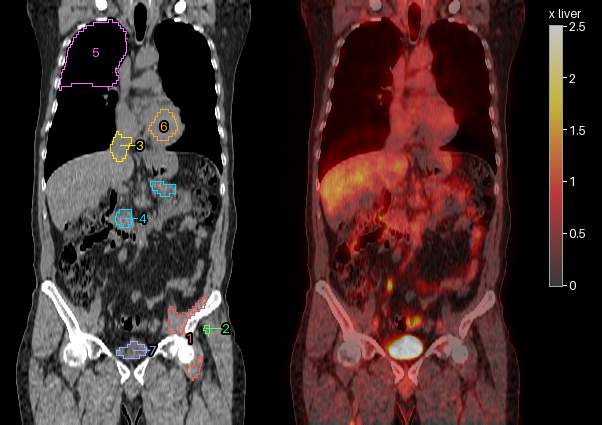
FDG PET/CT, coronal view; left: CT; right: fused PET/CT.
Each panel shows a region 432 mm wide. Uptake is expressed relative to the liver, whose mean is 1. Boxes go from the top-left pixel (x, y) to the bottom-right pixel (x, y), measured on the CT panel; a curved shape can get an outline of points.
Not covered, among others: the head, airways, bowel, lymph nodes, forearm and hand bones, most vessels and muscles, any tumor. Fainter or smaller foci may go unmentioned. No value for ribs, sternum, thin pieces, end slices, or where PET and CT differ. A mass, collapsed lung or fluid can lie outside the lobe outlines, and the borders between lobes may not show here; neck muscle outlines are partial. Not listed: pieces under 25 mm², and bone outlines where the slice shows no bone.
The plane lies in the middle of the trunk.
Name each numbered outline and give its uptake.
1: left iliopsoas, mean uptake 0.3 times the liver's
2: left gluteus minimus
3: inferior vena cava
4: pancreas, mean uptake 0.8 times the liver's
5: right upper lobe, mean uptake 0.2 times the liver's
6: left ventricle, mean uptake 0.8 times the liver's
7: urinary bladder, peak above 2.5 times the liver's mean, the top of the scale
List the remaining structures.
Liver: (46, 150) to (133, 230); here 1.0 times the whole liver's mean
Left lower lobe: (168, 122) to (221, 171); mean uptake 0.1 times the liver's
Right lower lobe: (45, 103) to (115, 180); mean uptake 0.3 times the liver's
Right middle lobe: (57, 84) to (118, 115); mean uptake 0.3 times the liver's
Left upper lobe: (155, 22) to (216, 133); mean uptake 0.2 times the liver's
Stomach: (143, 150) to (178, 177); mean uptake 0.6 times the liver's
Left thyroid lobe: (148, 0) to (154, 24)
Right thyroid lobe: (128, 3) to (133, 24)
Myocardium: outline (165, 103) (171, 103) (172, 106) (177, 106) (179, 109) (184, 125) (183, 133) (179, 140) (176, 140) (171, 146) (153, 146) (146, 136) (146, 131) (150, 131) (157, 141) (168, 141) (169, 137) (172, 137) (178, 130) (173, 112) (169, 111) (168, 108) (162, 108)
Left atrium: (141, 100) to (159, 127) and (135, 100) to (139, 105)
Right atrium: (115, 103) to (137, 136); mean uptake 0.8 times the liver's
Aorta: (134, 50) to (158, 68) and (138, 234) to (145, 249); mean uptake 0.8 times the liver's
Left iliac artery: (163, 319) to (167, 324)
Left external iliac or femoral vein: (162, 325) to (167, 333)
Right external iliac vein: (97, 322) to (103, 333)
Portal and splenic vein: (112, 184) to (128, 193) and (152, 191) to (155, 193)
Pulmonary artery: (130, 72) to (157, 86); mean uptake 0.8 times the liver's
Right gluteus medius: (32, 303) to (47, 346); mean uptake 0.4 times the liver's
Right gluteus minimus: (45, 297) to (60, 336); mean uptake 0.4 times the liver's
Right iliopsoas: (64, 300) to (99, 333) and (64, 369) to (77, 383); mean uptake 0.4 times the liver's
Left ilium: outline (213, 291) (219, 291) (220, 299) (218, 305) (212, 308) (208, 315) (201, 315) (197, 319) (194, 330) (188, 336) (185, 333) (187, 322) (192, 316) (196, 316) (197, 312) (201, 311); mean uptake 0.4 times the liver's
Left hip bone around the acetabulum: (151, 334) to (182, 355); mean uptake 0.5 times the liver's
Left pubic bone: (134, 356) to (149, 383)
Right hip bone around the acetabulum: outline (45, 281) (52, 281) (60, 299) (63, 300) (71, 315) (74, 316) (81, 333) (97, 337) (97, 340) (101, 341) (110, 355) (105, 352) (104, 355) (90, 358) (82, 346) (72, 343) (66, 322) (59, 315) (51, 297) (42, 290) (42, 284); mean uptake 0.5 times the liver's
Right pubic bone: (116, 359) to (129, 383)
Left clavicle: (176, 3) to (185, 11)
Right clavicle: (96, 0) to (106, 8)
Left femur: (178, 344) to (193, 365)
Right femur: (64, 344) to (86, 365); mean uptake 0.2 times the liver's
Right ribs: (97, 19) to (106, 21) and (78, 25) to (84, 30) and (63, 41) to (69, 46) and (59, 56) to (64, 65) and (55, 78) to (59, 90) and (52, 100) to (56, 115) and (45, 122) to (50, 130) and (42, 150) to (45, 158) and (42, 178) to (44, 190)
Left ribs: (175, 19) to (186, 21) and (194, 25) to (202, 33) and (208, 41) to (213, 49) and (211, 59) to (216, 68) and (215, 84) to (219, 93) and (215, 106) to (219, 118) and (218, 128) to (223, 136) and (221, 153) to (225, 165) and (221, 184) to (224, 193)
There is also increased uptake at (114, 284) to (117, 286) (peak uptake 2.3 times the liver's mean), outside the named organs.